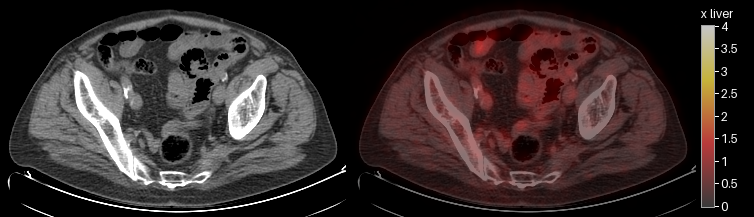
[18F]FDG PET/CT, axial view; CT on the left, PET fused with CT on the right.
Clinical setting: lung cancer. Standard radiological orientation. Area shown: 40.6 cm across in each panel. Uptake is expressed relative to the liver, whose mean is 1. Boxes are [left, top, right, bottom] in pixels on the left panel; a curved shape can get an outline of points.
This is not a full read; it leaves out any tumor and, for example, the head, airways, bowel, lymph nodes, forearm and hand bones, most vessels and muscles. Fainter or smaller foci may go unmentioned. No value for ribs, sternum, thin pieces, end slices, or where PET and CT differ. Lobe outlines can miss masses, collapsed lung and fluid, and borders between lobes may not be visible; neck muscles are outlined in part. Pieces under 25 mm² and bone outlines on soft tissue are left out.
Pelvic level.
Outlined structures:
Left iliac artery: [221, 74, 227, 82]
Right iliac artery: [121, 77, 131, 98]
Left external iliac vein: [213, 86, 223, 103]
Right iliac vein: [129, 93, 141, 109]
Left gluteus maximus: [209, 143, 300, 186]; mean uptake 0.3 times the liver's
Right gluteus maximus: outline 47,142 71,146 94,155 127,176 135,186 121,185 58,162 44,151 43,145; mean uptake 0.3 times the liver's
Left gluteus medius: [251, 83, 311, 147]; mean uptake 0.4 times the liver's
Right gluteus medius: outline 53,79 58,81 55,102 59,111 100,145 102,151 75,142 43,138 33,132 32,118 38,97 42,88; mean uptake 0.4 times the liver's
Left gluteus minimus: outline 276,77 281,77 286,82 283,109 264,131 253,135 254,129 270,108 272,82; mean uptake 0.3 times the liver's
Right gluteus minimus: outline 64,72 69,76 74,103 94,127 96,135 83,129 61,105 59,78; mean uptake 0.4 times the liver's
Left iliopsoas: outline 263,58 272,59 274,67 268,72 258,74 240,94 227,101 224,93 228,84 250,64; mean uptake 0.3 times the liver's
Right iliopsoas: [77, 61, 122, 114]; mean uptake 0.4 times the liver's
Left ilium: [228, 75, 266, 138]; mean uptake 0.3 times the liver's
Right ilium: outline 75,71 87,78 96,98 116,118 132,157 132,175 120,170 97,128 78,108 74,86; mean uptake 0.5 times the liver's
Sacrum: [158, 172, 210, 187] and [134, 158, 153, 184]; mean uptake 0.3 times the liver's